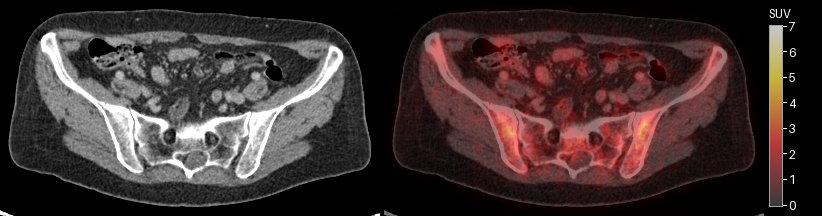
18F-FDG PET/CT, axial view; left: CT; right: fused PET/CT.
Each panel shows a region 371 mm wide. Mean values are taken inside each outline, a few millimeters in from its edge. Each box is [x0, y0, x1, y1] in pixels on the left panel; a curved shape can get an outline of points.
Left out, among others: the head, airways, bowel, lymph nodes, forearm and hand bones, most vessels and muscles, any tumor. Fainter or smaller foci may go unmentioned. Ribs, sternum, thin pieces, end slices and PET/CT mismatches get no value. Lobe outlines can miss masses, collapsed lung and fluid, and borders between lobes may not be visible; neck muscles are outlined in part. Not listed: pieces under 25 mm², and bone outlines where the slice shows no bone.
Pelvis.
Outlined structures:
- Left iliac artery: [252, 72, 260, 78]
- Right iliac artery: [116, 72, 123, 77]
- Left iliac vein: [232, 92, 245, 103]
- Right iliac vein: [142, 89, 151, 97]
- Left deep back muscles: [196, 169, 228, 185]; SUVmean about 1.0
- Right deep back muscles: [149, 165, 183, 181]; SUVmean about 1.0
- Left gluteus maximus: [261, 142, 308, 174]; SUVmean about 0.6
- Right gluteus maximus: outline 67,130 106,150 135,177 113,172 70,148 62,140 62,133; SUVmean about 0.5
- Left gluteus medius: outline 336,75 342,78 342,89 328,118 280,148 267,151 267,142 281,115 322,92; SUVmean about 0.8
- Right gluteus medius: outline 39,70 48,73 65,92 83,101 101,119 111,138 109,146 73,128 47,108 36,77; SUVmean about 0.8
- Left iliopsoas: outline 318,62 320,71 309,88 269,108 258,108 258,101 244,94 250,81 261,78 266,82 266,91 261,98 269,98 279,89 300,81; SUVmean about 0.8
- Right iliopsoas: [67, 65, 140, 104]; SUVmean about 0.9
- Left ilium: outline 330,45 342,52 337,69 314,94 287,104 277,113 257,168 246,177 239,177 236,167 249,141 249,115 275,109 309,89 323,69; SUVmean about 2.4
- Right ilium: outline 49,32 55,33 61,61 73,81 99,101 121,105 132,112 132,146 140,172 130,171 119,160 101,110 56,74 49,55 42,51 41,46 42,36; SUVmean about 2.2
- Sacrum: [133, 113, 248, 178]; SUVmean about 1.7